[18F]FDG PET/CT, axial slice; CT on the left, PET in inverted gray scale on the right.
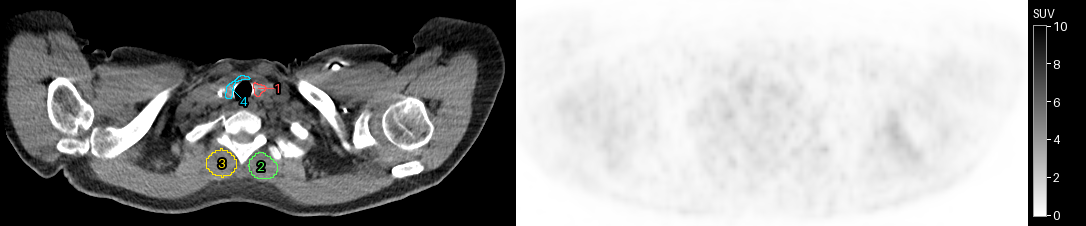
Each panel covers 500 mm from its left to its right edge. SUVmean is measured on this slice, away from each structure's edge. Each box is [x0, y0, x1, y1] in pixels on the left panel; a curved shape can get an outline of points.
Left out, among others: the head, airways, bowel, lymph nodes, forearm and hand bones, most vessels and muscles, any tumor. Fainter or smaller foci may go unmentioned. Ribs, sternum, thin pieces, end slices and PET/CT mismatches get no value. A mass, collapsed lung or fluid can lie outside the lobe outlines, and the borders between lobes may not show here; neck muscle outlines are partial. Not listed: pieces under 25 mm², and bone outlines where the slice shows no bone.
Level of the thoracic inlet.
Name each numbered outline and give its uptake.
1: left thyroid lobe
2: left deep back muscles, SUVmean 0.9
3: right deep back muscles, SUVmean 0.9
4: right thyroid lobe
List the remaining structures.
Left clavicle: outline 301,79 320,89 330,99 335,125 298,90 297,82; SUVmean 0.5
Right clavicle: outline 168,88 171,88 168,97 147,130 135,142 111,157 99,156 92,151 90,137 94,129 102,131 127,126 157,94; SUVmean 0.8
Left humerus: [382, 98, 432, 150]; SUVmean 0.7
Right humerus: [47, 77, 93, 138]; SUVmean 1.1
Left scapula: [352, 116, 389, 151] and [392, 161, 421, 177]; SUVmean 1.1
Right scapula: [57, 138, 90, 154]; SUVmean 0.7
Vertebrae (parts of two levels): [226, 112, 260, 132] and outline 220,136 227,136 231,141 241,145 264,138 265,143 255,147 247,158 241,161 230,147 218,143 217,138 and [255, 136, 263, 140] and [269, 147, 279, 157]; SUVmean 1.2
Right rib: [186, 124, 212, 141]
Left ribs: [291, 124, 307, 138] and [277, 138, 302, 156]